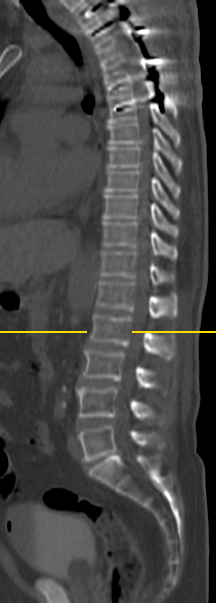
Sagittal CT along the spine; the yellow line, broken over the vertebra, marks the level of the next picture.
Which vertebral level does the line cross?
Level: L2.
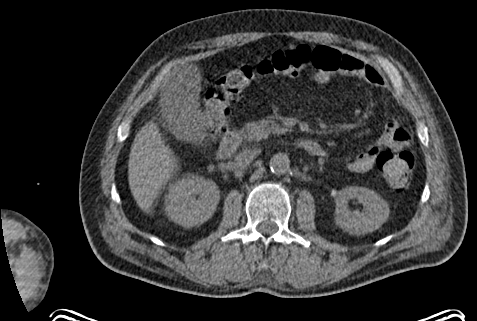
CT, axial slice, soft-tissue window.
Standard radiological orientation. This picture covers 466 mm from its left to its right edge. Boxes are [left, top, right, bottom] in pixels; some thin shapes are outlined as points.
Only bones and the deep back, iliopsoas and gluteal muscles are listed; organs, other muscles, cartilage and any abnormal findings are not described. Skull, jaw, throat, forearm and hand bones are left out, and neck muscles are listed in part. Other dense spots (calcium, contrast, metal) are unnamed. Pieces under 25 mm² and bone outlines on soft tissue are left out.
| Structure | Location |
|---|---|
| L2 vertebra | [222, 183, 309, 246] |
| left deep back muscles | [271, 245, 345, 285] |
| right deep back muscles | [188, 244, 260, 281] |
| left psoas | [295, 192, 313, 231] |
| right psoas | [223, 192, 240, 226] |
| right ribs | [118, 129, 125, 140] and [112, 184, 119, 200] and [151, 236, 162, 244] |
| left ribs | [418, 129, 427, 144] and [421, 184, 428, 200] and [377, 235, 393, 243] |